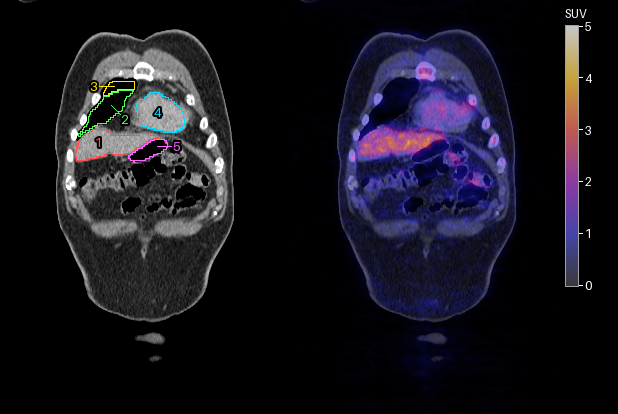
PET/CT with FDG, coronal reformat; left: CT; right: fused PET/CT.
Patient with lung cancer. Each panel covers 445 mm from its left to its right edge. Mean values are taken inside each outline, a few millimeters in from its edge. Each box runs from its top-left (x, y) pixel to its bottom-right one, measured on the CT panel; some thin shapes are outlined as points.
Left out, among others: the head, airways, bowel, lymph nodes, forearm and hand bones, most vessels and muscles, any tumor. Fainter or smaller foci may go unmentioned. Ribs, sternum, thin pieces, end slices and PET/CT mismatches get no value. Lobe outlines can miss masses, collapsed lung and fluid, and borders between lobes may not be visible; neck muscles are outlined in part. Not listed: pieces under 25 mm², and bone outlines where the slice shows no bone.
The plane lies in the front part of the trunk.
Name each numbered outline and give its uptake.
1: liver, SUVmean 2.4
2: right middle lobe, SUVmean 0.2
3: right upper lobe
4: right ventricle, SUVmean 1.4
5: stomach, SUVmean 1.0
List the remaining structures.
Myocardium: (184, 112) to (185, 117)
Sternum: (133, 62) to (152, 80)
Right ribs: (92, 94) to (100, 104) and (80, 116) to (86, 125) and (71, 129) to (77, 139) and (67, 150) to (72, 160) and (66, 176) to (70, 181)
Left ribs: (186, 96) to (192, 104) and (200, 118) to (206, 128) and (205, 135) to (215, 147) and (215, 157) to (221, 171)